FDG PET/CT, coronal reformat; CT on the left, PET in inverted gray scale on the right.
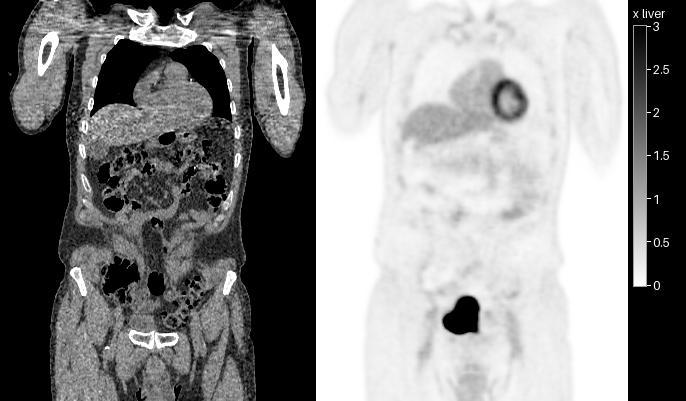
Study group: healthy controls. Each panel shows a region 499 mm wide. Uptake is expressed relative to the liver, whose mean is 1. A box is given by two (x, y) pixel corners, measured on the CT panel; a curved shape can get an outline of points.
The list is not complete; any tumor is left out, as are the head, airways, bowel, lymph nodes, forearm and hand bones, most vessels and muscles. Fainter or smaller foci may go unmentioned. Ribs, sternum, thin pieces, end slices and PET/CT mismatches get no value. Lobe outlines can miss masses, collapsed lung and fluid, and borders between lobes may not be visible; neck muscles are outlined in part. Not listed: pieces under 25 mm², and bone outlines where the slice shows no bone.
The plane lies in the front part of the trunk.
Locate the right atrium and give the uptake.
At (133, 75)-(152, 103); mean uptake 0.8 times the liver's.
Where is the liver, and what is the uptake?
At (85, 104)-(174, 147); here 1.0 times the whole liver's mean.
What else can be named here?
Gallbladder: (87, 140)-(107, 160); mean uptake 0.4 times the liver's
Left upper lobe: (172, 47)-(230, 120); mean uptake 0.2 times the liver's
Right pubic bone: (129, 331)-(153, 349); mean uptake 0.5 times the liver's
Left iliopsoas: (202, 285)-(222, 339); mean uptake 0.2 times the liver's
Left external iliac or femoral artery: outline (192, 310) (195, 310) (199, 318) (204, 349) (200, 349) (197, 328) (191, 314)
Left ilium: (223, 271)-(235, 295); mean uptake 0.4 times the liver's
Urinary bladder: (129, 315)-(155, 331); peak over 3 x liver, where the scale ends
Right humerus: (37, 31)-(57, 75); mean uptake 0.2 times the liver's
Left humerus: (272, 44)-(288, 115); mean uptake 0.1 times the liver's
Right femoral vein: (112, 337)-(114, 341)
Left clavicle: (177, 13)-(191, 25)
Left external iliac or femoral vein: (190, 322)-(198, 346)
Right clavicle: (128, 10)-(150, 27); mean uptake 0.4 times the liver's
Right ventricle: (143, 69)-(187, 122); mean uptake 0.9 times the liver's
Left ribs: (202, 42)-(210, 50) and (219, 60)-(224, 68) and (227, 79)-(231, 90) and (230, 102)-(234, 113) and (235, 126)-(239, 138) and (235, 154)-(239, 167) and (226, 192)-(231, 205)
Sternum: (143, 23)-(184, 46)
Myocardium: outline (186, 82) (196, 82) (203, 85) (210, 95) (211, 110) (207, 118) (201, 122) (185, 120) (175, 107) (174, 97) (177, 89); mean uptake 2.2 times the liver's
Left lower lobe: (213, 107)-(224, 116)
Right ilium: (70, 266)-(85, 295); mean uptake 0.4 times the liver's
Stomach: (146, 130)-(196, 150); mean uptake 0.4 times the liver's
Left ventricle: (182, 88)-(206, 118); mean uptake 1.3 times the liver's
Right external iliac or femoral vein: (115, 315)-(123, 334)
Pulmonary artery: (167, 63)-(184, 71)
Right upper lobe: (101, 41)-(156, 75); mean uptake 0.1 times the liver's
Left pubic bone: (155, 332)-(177, 349); mean uptake 0.6 times the liver's
Right middle lobe: (91, 73)-(137, 115); mean uptake 0.2 times the liver's
Right external iliac or femoral artery: (113, 306)-(121, 317)
Right ribs: (129, 31)-(132, 39) and (115, 35)-(123, 43) and (101, 54)-(105, 63) and (93, 78)-(96, 87) and (88, 98)-(93, 110) and (82, 121)-(87, 132) and (79, 145)-(84, 157) and (82, 176)-(90, 191)
Right femoral artery: (105, 345)-(109, 352)
Right iliopsoas: (86, 287)-(111, 343); mean uptake 0.3 times the liver's
On PET there is increased uptake at (126, 296)-(162, 334), in or next to the urinary bladder (peak over 3 x liver, where the scale ends). The bladder's area of uptake on PET is larger than its outline on the CT.